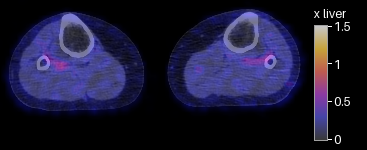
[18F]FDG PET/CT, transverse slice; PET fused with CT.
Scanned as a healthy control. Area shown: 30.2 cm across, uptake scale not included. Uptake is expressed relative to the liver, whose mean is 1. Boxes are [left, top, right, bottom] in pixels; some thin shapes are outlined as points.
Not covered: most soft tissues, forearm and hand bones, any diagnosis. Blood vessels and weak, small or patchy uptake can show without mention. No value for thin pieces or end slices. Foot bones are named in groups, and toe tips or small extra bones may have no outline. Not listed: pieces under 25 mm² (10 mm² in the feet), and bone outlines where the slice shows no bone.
The slice passes through the lower legs.
The left fibula is at [264, 55, 275, 68]. The right fibula is at [37, 55, 49, 70]. The left tibia is at [224, 12, 258, 53], about 0.1 x liver. Right tibia, [59, 13, 93, 57], about 0.1 x liver.